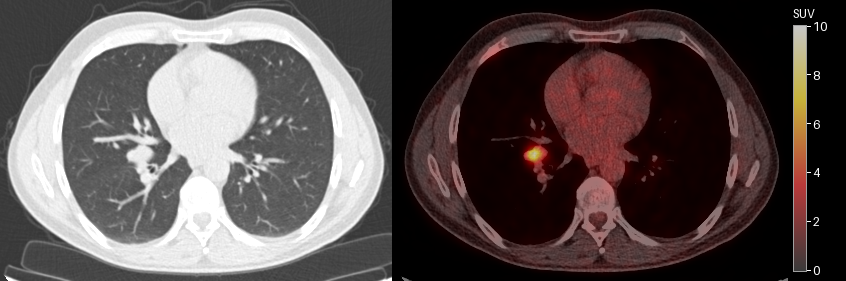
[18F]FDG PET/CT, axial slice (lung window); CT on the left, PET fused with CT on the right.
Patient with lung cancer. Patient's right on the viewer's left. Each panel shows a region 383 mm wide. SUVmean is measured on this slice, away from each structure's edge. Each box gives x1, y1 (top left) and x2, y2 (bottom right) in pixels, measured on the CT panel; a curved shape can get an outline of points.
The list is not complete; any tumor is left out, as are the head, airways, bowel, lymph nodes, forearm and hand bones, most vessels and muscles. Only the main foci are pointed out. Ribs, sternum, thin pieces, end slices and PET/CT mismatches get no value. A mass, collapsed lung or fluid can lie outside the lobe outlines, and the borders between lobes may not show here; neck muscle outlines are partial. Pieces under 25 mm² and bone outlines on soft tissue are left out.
Thoracic level.
Left lower lobe x1=222 y1=141 x2=332 y2=236: SUVmean 0.5. Right lower lobe x1=71 y1=140 x2=192 y2=244: SUVmean 0.5. Right middle lobe, x1=62 y1=43 x2=185 y2=187, SUVmean 0.4. The left upper lobe is at x1=208 y1=40 x2=333 y2=157, SUVmean 0.4. The right upper lobe is at outline 136,43 144,44 118,62 80,74 89,61 102,52. The myocardium is at x1=208 y1=74 x2=258 y2=124, SUVmean 1.5. Left atrium x1=173 y1=114 x2=233 y2=156: SUVmean 1.9. The right atrium is at x1=146 y1=68 x2=184 y2=127, SUVmean 1.9. Left ventricle x1=205 y1=95 x2=233 y2=117: SUVmean 2.0. Right ventricle x1=171 y1=52 x2=238 y2=91: SUVmean 1.8. The aorta is at x1=203 y1=157 x2=228 y2=180, SUVmean 2.1. Left deep back muscles x1=209 y1=234 x2=250 y2=259: SUVmean 0.8. Right deep back muscles x1=165 y1=234 x2=199 y2=257: SUVmean 0.8. The left scapula is at x1=350 y1=162 x2=362 y2=185. The right scapula is at x1=32 y1=155 x2=52 y2=195. The sternum is at x1=174 y1=30 x2=223 y2=41. Vertebrae (parts of two levels) at x1=182 y1=178 x2=218 y2=228 and x1=191 y1=229 x2=213 y2=245. Right ribs: x1=83 y1=38 x2=111 y2=65 and x1=54 y1=106 x2=62 y2=142 and x1=57 y1=163 x2=70 y2=197 and x1=160 y1=209 x2=185 y2=244 and x1=80 y1=217 x2=110 y2=248. Left ribs at x1=282 y1=32 x2=309 y2=57 and x1=331 y1=101 x2=341 y2=136 and x1=330 y1=155 x2=341 y2=187 and x1=296 y1=208 x2=324 y2=241 and outline 221,209 223,210 227,219 235,227 252,238 253,240 255,240 256,242 258,242 259,244 258,242 256,242 255,244 253,242 252,244 249,244 237,239 227,227 220,221 218,217 218,213.
There is a focus of increased uptake in the chest, right of the midline, next to the right middle lobe and the right lower lobe (peak SUV 9.3 in this picture), at x1=130 y1=146 x2=147 y2=162.